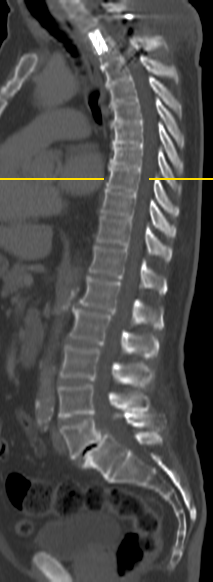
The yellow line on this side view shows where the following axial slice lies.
The line runs through the body of T9.
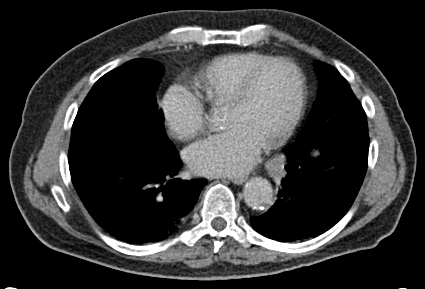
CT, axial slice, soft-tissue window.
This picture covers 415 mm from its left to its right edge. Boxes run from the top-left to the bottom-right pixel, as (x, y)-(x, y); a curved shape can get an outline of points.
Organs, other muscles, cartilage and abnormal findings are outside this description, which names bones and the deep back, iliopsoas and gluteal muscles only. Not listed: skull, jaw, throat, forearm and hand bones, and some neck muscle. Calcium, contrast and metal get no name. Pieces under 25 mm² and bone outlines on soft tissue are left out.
Labeled structures:
Part of T8: (215, 240)-(222, 250)
T9 vertebra: (186, 185)-(246, 246)
Sternum: (201, 30)-(241, 43)
Right scapula: (53, 187)-(68, 210)
Left deep back muscles: (221, 240)-(269, 261)
Right deep back muscles: (167, 239)-(212, 261)
Right ribs: (90, 62)-(115, 82) and (64, 103)-(75, 129) and (61, 154)-(69, 187) and outline (186, 231) (182, 240) (145, 255) (121, 252) (103, 238) (105, 236) (132, 247) (148, 247) (155, 243) (169, 242)
Left ribs: (337, 63)-(354, 81) and (363, 97)-(374, 118) and (369, 140)-(377, 169) and outline (349, 213) (351, 215) (345, 224) (331, 238) (302, 252) (270, 249) (254, 243) (238, 223) (238, 218) (241, 218) (251, 230) (266, 239) (296, 245) (322, 236)